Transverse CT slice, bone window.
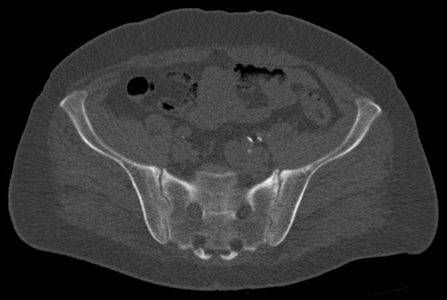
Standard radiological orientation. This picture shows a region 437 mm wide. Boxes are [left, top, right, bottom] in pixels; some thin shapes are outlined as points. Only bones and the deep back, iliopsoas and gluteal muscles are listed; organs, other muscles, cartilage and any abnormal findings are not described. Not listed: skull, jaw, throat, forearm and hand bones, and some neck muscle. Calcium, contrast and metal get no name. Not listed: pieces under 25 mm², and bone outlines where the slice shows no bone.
The slice passes through the pelvis.
On this slice:
Left ilium: outline 358,97 372,100 380,107 380,113 354,149 319,167 310,176 289,230 280,243 271,246 268,230 271,207 278,195 278,173 285,168 300,167 340,145 355,127 358,113 355,100
Right ilium: outline 77,90 86,91 84,109 93,129 105,142 137,162 155,165 161,171 158,181 167,202 164,243 159,243 148,230 139,197 127,171 113,159 91,149 62,109 61,100
Sacrum: [161, 170, 278, 260]
Left gluteus maximus: [285, 194, 384, 256]
Right gluteus maximus: [57, 193, 152, 253]
Left gluteus medius: outline 379,127 386,128 390,137 390,152 380,181 304,212 302,204 307,194 333,168 352,159
Right gluteus medius: [50, 137, 136, 207]
Left gluteus minimus: [322, 151, 355, 172]
Right gluteus minimus: outline 62,117 91,150 112,162 116,170 74,149 62,127
Left iliopsoas: [265, 111, 355, 166]
Right iliopsoas: [90, 108, 170, 163]